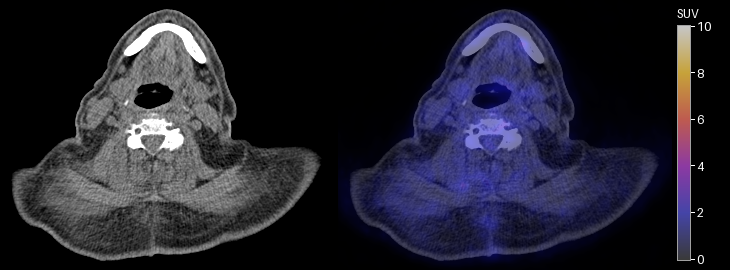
PET/CT with FDG, axial view; CT on the left, PET fused with CT on the right.
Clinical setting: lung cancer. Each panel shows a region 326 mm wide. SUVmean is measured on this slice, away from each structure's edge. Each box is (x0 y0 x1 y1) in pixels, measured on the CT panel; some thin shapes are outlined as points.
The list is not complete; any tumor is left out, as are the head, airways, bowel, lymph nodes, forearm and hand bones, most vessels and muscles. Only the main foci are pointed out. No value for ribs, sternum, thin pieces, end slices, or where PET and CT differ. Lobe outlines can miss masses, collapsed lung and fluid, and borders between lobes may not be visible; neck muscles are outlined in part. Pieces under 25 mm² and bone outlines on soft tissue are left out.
Level of the middle cervical spine.
| Structure | Location | Uptake |
|---|---|---|
| cervical vertebra | (127 118 183 148) | SUVmean about 1.8 |